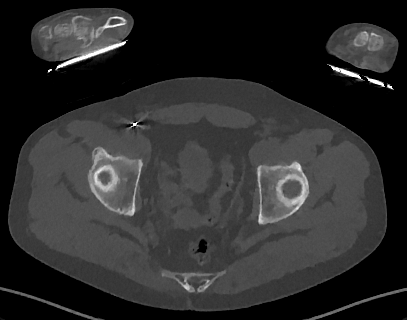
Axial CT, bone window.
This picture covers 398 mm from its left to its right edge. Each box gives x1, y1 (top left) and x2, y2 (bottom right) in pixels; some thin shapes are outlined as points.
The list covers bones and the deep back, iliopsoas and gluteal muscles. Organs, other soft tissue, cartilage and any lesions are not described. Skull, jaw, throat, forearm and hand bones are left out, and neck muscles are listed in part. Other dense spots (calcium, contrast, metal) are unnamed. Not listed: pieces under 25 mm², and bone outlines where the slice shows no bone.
Pelvis.
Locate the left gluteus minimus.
Outline 322,157 328,157 330,176 327,188 304,218 291,222 313,187.
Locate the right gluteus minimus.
Outline 72,151 78,156 88,188 102,208 86,201 66,176 66,162.
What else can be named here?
Right ilium and acetabulum: x1=88 y1=148 x2=142 y2=217
Left ilium and acetabulum: x1=256 y1=162 x2=309 y2=224
Left iliopsoas: x1=263 y1=133 x2=315 y2=162
Sacrum: x1=164 y1=271 x2=223 y2=292
Right gluteus maximus: outline 35,197 68,219 91,223 135,245 165,280 164,287 143,284 40,238 32,227
Left gluteus medius: x1=305 y1=157 x2=362 y2=227
Left gluteus maximus: outline 356,220 358,229 352,241 332,255 286,270 247,289 222,290 217,287 217,282 230,274 242,260 269,243
Right gluteus medius: x1=32 y1=148 x2=82 y2=218
Right iliopsoas: x1=82 y1=123 x2=135 y2=155